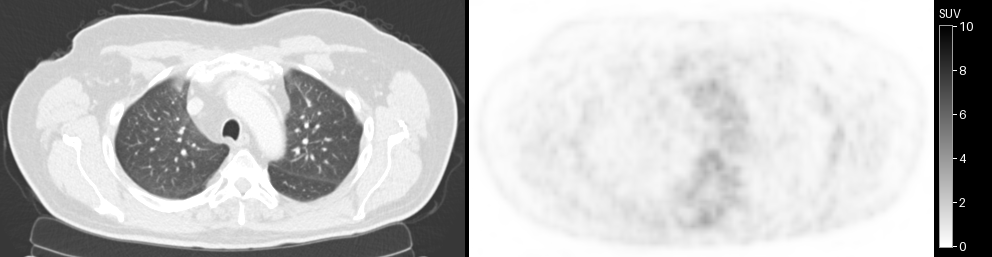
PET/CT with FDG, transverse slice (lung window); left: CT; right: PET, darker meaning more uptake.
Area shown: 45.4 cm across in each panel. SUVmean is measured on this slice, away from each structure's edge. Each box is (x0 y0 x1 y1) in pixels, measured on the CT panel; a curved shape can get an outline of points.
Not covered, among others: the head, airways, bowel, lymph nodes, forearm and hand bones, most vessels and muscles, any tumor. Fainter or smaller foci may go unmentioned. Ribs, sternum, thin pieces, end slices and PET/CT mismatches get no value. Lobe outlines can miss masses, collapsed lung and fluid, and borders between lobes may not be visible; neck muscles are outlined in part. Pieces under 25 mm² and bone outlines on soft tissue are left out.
The slice passes through the chest.
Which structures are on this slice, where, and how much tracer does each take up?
| Structure | Location | Uptake |
|---|---|---|
| left lower lobe | (269 163 339 201) | SUVmean about 0.6 |
| right lower lobe | (175 185 205 199) | - |
| left upper lobe | (270 69 362 182) | SUVmean about 0.6 |
| right upper lobe | (115 77 228 198) | SUVmean about 0.6 |
| aorta | (227 85 282 153) | SUVmean about 2.0 |
| left deep back muscles | (246 200 279 222) | SUVmean about 1.4 |
| right deep back muscles | (200 200 237 222) | SUVmean about 1.5 |
| left scapula | outline 403,128 407,135 390,149 390,166 387,173 368,196 363,216 355,218 363,201 387,167 388,138 | - |
| right scapula | outline 64,135 80,140 79,161 82,169 100,194 121,211 121,220 97,209 99,197 81,172 77,153 64,141 | SUVmean about 1.0 |
| sternum | (203 53 264 78) | - |
| vertebrae (parts of two levels) | (224 151 260 182) and (210 180 239 205) and (246 183 275 207) and (240 203 243 224) | SUVmean about 2.6 |
| right ribs | (186 68 194 77) and (149 68 171 87) and (110 105 122 124) and (103 139 117 176) and outline 223,171 224,178 207,201 182,210 158,210 132,193 132,189 166,202 191,199 215,184 | - |
| left ribs | (272 65 282 76) and (300 66 320 78) and (346 92 359 111) and (364 119 372 141) and (353 145 371 182) and (260 171 276 200) | - |